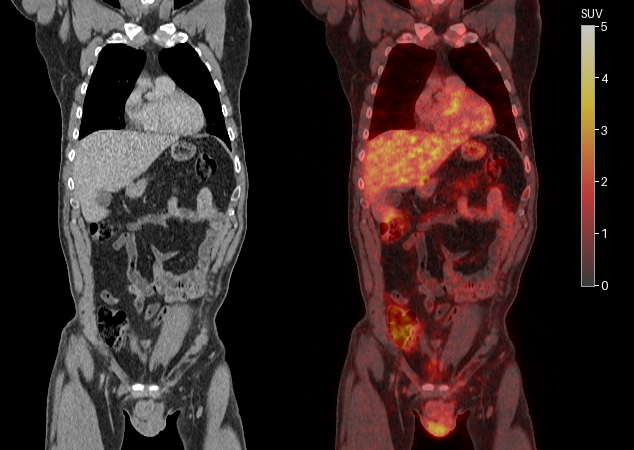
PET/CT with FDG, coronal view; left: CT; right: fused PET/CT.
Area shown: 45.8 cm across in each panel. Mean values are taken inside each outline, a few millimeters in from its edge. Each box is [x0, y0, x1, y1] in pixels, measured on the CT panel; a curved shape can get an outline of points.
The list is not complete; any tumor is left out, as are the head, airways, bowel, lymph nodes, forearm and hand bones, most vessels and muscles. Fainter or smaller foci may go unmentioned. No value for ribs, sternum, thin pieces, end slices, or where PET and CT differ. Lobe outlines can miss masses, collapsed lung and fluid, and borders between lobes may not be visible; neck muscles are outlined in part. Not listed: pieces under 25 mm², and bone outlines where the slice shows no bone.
The plane lies in the front part of the trunk.
Anatomy and uptake:
- Gallbladder: [96, 189, 111, 207]; SUVmean 0.8
- Liver: [73, 129, 177, 222]; SUVmean 2.3
- Right middle lobe: [79, 94, 127, 138]; SUVmean 0.7
- Left upper lobe: outline 182,43 185,43 195,51 199,61 209,73 218,97 224,130 228,135 229,147 221,138 207,132 207,118 199,101 195,96 181,89 159,63 159,52 173,49; SUVmean 0.4
- Right upper lobe: [86, 45, 144, 96]; SUVmean 0.5
- Stomach: [170, 142, 195, 160] and [126, 178, 146, 196]; SUVmean 1.6
- Myocardium: [159, 92, 204, 136]; SUVmean 2.1
- Right atrium: [124, 88, 149, 126]; SUVmean 1.4
- Left ventricle: [169, 97, 198, 130]; SUVmean 1.8
- Right ventricle: [144, 101, 166, 134]; SUVmean 1.7
- Aorta: [137, 79, 149, 89]
- Right femoral artery: [100, 375, 103, 383]
- Junction of the right ventricular outflow tract and the main pulmonary artery: [155, 77, 174, 98]; SUVmean 1.5
- Right iliopsoas: [73, 343, 92, 378]; SUVmean 0.7
- Left pubic bone near the pubic tubercle: [150, 386, 157, 389]
- Right pubic bone near the pubic tubercle: [131, 384, 142, 389]
- Left clavicle: [161, 22, 174, 35]; SUVmean 1.4
- Right clavicle: [125, 22, 140, 40]; SUVmean 1.5
- Sternum: [166, 39, 169, 46]
- Right ribs: [108, 34, 121, 42] and [95, 47, 99, 55] and [87, 66, 92, 74] and [81, 82, 85, 93] and [76, 107, 81, 117] and [73, 129, 77, 138] and [68, 150, 73, 160] and [68, 178, 72, 188] and [70, 199, 77, 205]
- Left ribs: [178, 34, 186, 42] and [194, 49, 200, 55] and [205, 62, 210, 70] and [214, 81, 220, 91] and [222, 105, 226, 115] and [227, 127, 233, 140] and [235, 157, 239, 171] and [231, 186, 239, 200]